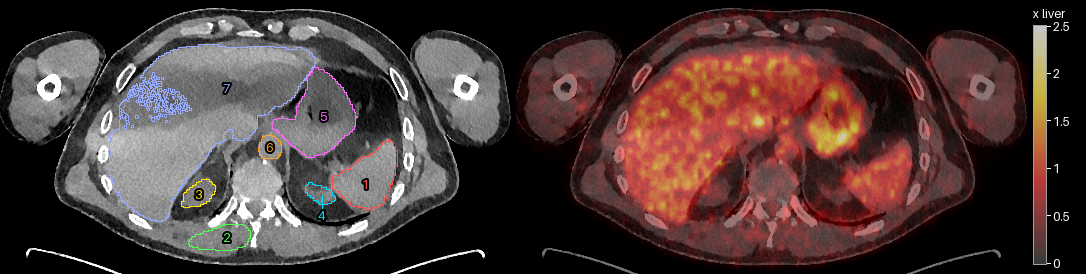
18F-FDG PET/CT, axial view; CT on the left, PET fused with CT on the right.
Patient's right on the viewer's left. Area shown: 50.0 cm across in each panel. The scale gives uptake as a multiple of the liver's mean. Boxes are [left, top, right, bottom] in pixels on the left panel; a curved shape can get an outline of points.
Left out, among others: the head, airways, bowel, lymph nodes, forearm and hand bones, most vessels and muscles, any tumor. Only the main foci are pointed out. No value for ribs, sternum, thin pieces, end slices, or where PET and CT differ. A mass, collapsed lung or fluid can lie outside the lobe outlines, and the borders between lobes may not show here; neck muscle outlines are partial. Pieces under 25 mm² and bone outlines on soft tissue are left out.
The slice passes through the abdomen.
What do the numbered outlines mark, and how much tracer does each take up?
1: spleen, mean uptake 0.9 times the liver's
2: right deep back muscles, mean uptake 0.4 times the liver's
3: right kidney
4: left kidney
5: stomach, mean uptake 1.1 times the liver's; within 1 cm of its outline or inside it: peak uptake 2.4 times the liver's mean
6: aorta, mean uptake 0.9 times the liver's
7: liver, mean uptake on this slice 1.0 times the whole liver's mean
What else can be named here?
Right adrenal gland: [213, 144, 223, 158]
Inferior vena cava: [224, 130, 232, 138]
Left deep back muscles: [261, 225, 327, 252]; mean uptake 0.3 times the liver's
Left humerus: [454, 73, 478, 98]; mean uptake 0.2 times the liver's
Right humerus: [37, 73, 60, 100]; mean uptake 0.2 times the liver's
Sternum: [242, 30, 260, 35]
Vertebrae (parts of two levels): [236, 195, 254, 217] and [259, 198, 281, 226] and [230, 219, 237, 224] and [252, 225, 257, 244]
Right ribs: [117, 65, 134, 92] and [101, 111, 111, 132] and [98, 147, 106, 163] and [101, 176, 111, 193] and [206, 197, 237, 227] and [131, 214, 151, 229]
Left ribs: [391, 70, 407, 99] and [403, 119, 413, 139] and [403, 154, 413, 172] and [391, 185, 402, 204] and [274, 197, 302, 226] and [338, 221, 367, 235]